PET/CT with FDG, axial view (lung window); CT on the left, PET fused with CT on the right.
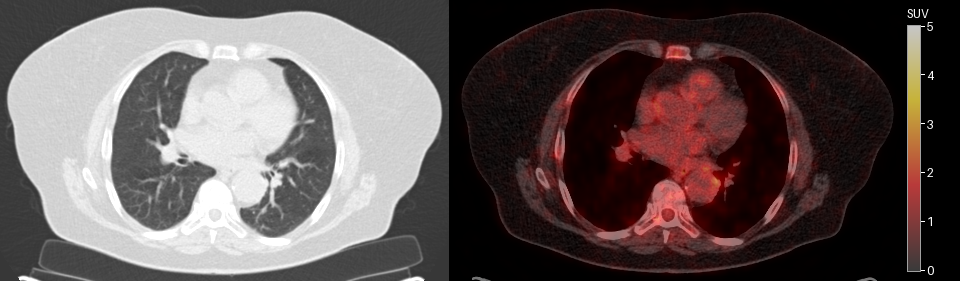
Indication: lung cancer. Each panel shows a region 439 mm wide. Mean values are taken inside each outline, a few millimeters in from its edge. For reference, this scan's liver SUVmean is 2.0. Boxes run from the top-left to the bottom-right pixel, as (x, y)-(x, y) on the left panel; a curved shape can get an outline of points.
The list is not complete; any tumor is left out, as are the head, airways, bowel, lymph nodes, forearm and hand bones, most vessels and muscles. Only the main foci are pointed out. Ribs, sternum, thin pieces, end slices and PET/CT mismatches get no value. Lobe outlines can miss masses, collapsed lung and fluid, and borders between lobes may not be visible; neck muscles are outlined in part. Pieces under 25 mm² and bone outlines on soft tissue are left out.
Chest.
The left lower lobe is at (240, 146)-(336, 236), SUVmean 0.4, well below the liver. Right lower lobe, (112, 157)-(216, 230), SUVmean 0.4, well below the liver. The right middle lobe is at (117, 85)-(188, 161), SUVmean 0.3, well below the liver. Left upper lobe, (267, 59)-(334, 159), SUVmean 0.3, well below the liver. The right upper lobe is at outline (172, 51) (208, 62) (194, 72) (188, 84) (180, 85) (163, 98) (135, 102) (123, 112) (116, 125) (117, 131) (126, 153) (140, 162) (112, 175) (113, 128) (124, 92) (141, 69), SUVmean 0.2, well below the liver. Myocardium, (244, 94)-(296, 145), SUVmean 0.8, below the liver. Left atrium, (194, 126)-(254, 164), SUVmean 1.3, below the liver. Right atrium, (183, 83)-(200, 118), SUVmean 1.0, below the liver. The left ventricle is at (266, 117)-(276, 125). Right ventricle, (227, 68)-(269, 102), SUVmean 1.2, below the liver. The aorta is at (232, 169)-(265, 204) and (203, 89)-(237, 124), SUVmean 1.3, below the liver. Left deep back muscles, (218, 229)-(254, 250), SUVmean 0.7. Right deep back muscles, (178, 228)-(208, 247), SUVmean 0.7. Right scapula at (83, 169)-(94, 186). The sternum is at (213, 46)-(238, 59). The vertebrae (parts of two levels) are at outline (212, 180) (228, 189) (231, 199) (226, 215) (245, 231) (245, 235) (238, 236) (226, 225) (208, 224) (184, 233) (184, 228) (201, 215) (201, 188) and (210, 229)-(216, 241). Right ribs at (113, 71)-(136, 101) and (101, 131)-(111, 159) and (107, 182)-(122, 216) and outline (196, 203) (199, 205) (199, 213) (183, 231) (179, 230) (177, 235) (168, 238) (150, 238) (146, 235) (147, 233) (163, 233) (179, 228) (190, 217). The left ribs are at (309, 71)-(334, 110) and (335, 142)-(343, 178) and (311, 197)-(328, 224) and (230, 206)-(246, 233) and (258, 237)-(288, 244).